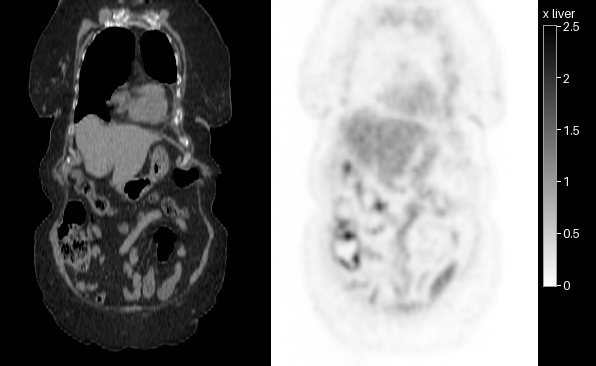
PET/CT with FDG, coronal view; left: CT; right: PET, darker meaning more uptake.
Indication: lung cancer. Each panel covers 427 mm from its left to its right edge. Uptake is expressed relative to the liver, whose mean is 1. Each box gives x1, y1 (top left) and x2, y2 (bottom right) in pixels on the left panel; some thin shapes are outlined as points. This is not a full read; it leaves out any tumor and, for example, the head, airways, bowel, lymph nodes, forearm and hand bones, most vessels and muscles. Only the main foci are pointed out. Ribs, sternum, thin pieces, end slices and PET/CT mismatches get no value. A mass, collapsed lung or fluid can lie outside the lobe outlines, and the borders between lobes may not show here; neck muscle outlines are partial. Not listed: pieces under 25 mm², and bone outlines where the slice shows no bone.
The plane lies in the front part of the trunk.
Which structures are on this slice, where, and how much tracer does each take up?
[{"structure": "liver", "location": "x1=76 y1=116 x2=160 y2=184", "uptake": "mean uptake on this slice 0.9 times the whole liver's mean"}, {"structure": "right middle lobe", "location": "x1=75 y1=81 x2=116 y2=121", "uptake": "mean uptake 0.2 times the liver's"}, {"structure": "left upper lobe", "location": "x1=140 y1=31 x2=175 y2=80", "uptake": "mean uptake 0.2 times the liver's"}, {"structure": "right upper lobe", "location": "x1=80 y1=28 x2=134 y2=83", "uptake": "mean uptake 0.1 times the liver's"}, {"structure": "stomach", "location": "outline 156,147 163,147 165,150 168,156 168,171 162,177 157,177 153,181 152,187 146,193 143,193 139,199 136,199 135,202 130,202 129,199 122,196 115,185 121,185 122,181 129,181 130,178 143,178 144,175 149,175 153,150", "uptake": "mean uptake 0.5 times the liver's"}, {"structure": "right atrium", "location": "x1=111 y1=84 x2=127 y2=105", "uptake": "mean uptake 0.5 times the liver's"}, {"structure": "right ventricle", "location": "x1=125 y1=84 x2=167 y2=121", "uptake": "mean uptake 0.6 times the liver's"}, {"structure": "right clavicle", "location": "x1=114 y1=13 x2=124 y2=21"}, {"structure": "sternum", "location": "x1=121 y1=16 x2=152 y2=27"}, {"structure": "right ribs", "location": "x1=81 y1=53 x2=84 y2=58 and x1=77 y1=72 x2=79 y2=77 and x1=73 y1=100 x2=76 y2=108"}, {"structure": "left ribs", "location": "x1=167 y1=34 x2=170 y2=43 and x1=175 y1=53 x2=177 y2=65 and x1=177 y1=75 x2=180 y2=83 and x1=177 y1=91 x2=179 y2=96 and x1=176 y1=109 x2=181 y2=121"}]